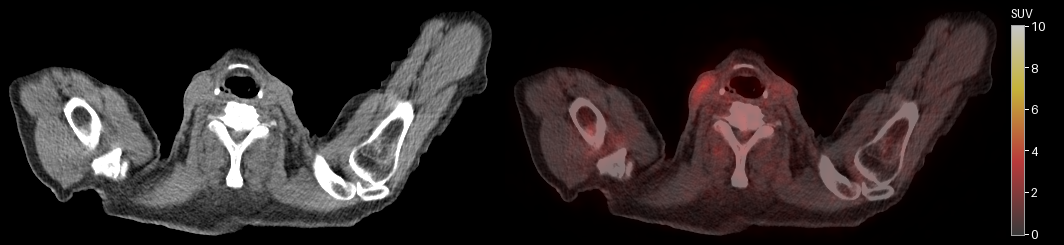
PET/CT with FDG, transverse slice; left: CT; right: fused PET/CT.
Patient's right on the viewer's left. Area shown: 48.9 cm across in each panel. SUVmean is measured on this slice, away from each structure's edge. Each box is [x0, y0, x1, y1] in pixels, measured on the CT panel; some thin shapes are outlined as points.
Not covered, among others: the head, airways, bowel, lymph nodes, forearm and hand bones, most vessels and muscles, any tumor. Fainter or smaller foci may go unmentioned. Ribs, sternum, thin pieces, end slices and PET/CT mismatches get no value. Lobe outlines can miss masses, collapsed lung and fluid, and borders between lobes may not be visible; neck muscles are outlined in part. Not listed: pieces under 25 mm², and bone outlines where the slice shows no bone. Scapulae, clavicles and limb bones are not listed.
Level of the lower cervical spine.
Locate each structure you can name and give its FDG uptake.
Left paraspinal muscles (part) [244, 150, 267, 183]: mean SUV 0.9. Right paraspinal muscles (part) [199, 145, 226, 178]: mean SUV 1.1. Cervical vertebrae (parts of three levels), [230, 102, 250, 109] and [220, 102, 258, 127] and [262, 121, 275, 126] and outline 211,121 223,124 234,144 241,144 260,125 267,128 264,137 254,137 239,155 239,186 228,184 231,153 220,136 208,127, mean SUV 1.4.
Focal uptake in the lower neck, far right of the midline, at [191, 78, 206, 94]: SUV up to 4.1 here.